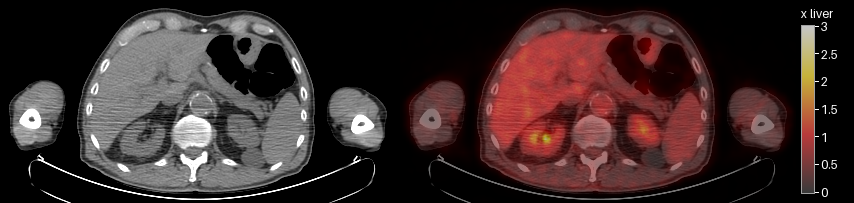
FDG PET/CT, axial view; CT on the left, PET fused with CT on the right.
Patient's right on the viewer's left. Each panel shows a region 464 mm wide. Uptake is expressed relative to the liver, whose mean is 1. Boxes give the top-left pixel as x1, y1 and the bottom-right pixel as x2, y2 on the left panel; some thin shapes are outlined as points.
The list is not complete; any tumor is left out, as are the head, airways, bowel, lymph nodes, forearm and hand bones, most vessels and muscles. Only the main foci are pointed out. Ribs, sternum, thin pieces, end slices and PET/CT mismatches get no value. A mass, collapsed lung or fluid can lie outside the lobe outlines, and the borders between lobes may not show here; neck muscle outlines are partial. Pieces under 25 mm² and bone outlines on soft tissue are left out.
Abdominal level.
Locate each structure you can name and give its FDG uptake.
[{"structure": "left adrenal", "location": "x1=219 y1=98 x2=231 y2=103"}, {"structure": "left kidney", "location": "x1=228 y1=114 x2=258 y2=146", "uptake": "about 1.1 x liver"}, {"structure": "right kidney", "location": "x1=120 y1=122 x2=164 y2=155", "uptake": "about 1.1 x liver"}, {"structure": "liver", "location": "x1=92 y1=31 x2=213 y2=149", "uptake": "mean uptake on this slice 1.0 times the whole liver's mean"}, {"structure": "pancreas", "location": "outline 209,69 213,69 225,83 241,94 260,101 263,104 262,113 258,116 250,109 240,107 231,97 215,88 209,79", "uptake": "about 0.6 x liver"}, {"structure": "spleen", "location": "x1=261 y1=92 x2=299 y2=163", "uptake": "about 0.7 x liver"}, {"structure": "stomach with its contents", "location": "x1=206 y1=35 x2=260 y2=63", "uptake": "about 0.6 x liver"}, {"structure": "aorta", "location": "x1=190 y1=92 x2=212 y2=114", "uptake": "about 0.9 x liver"}, {"structure": "IVC", "location": "x1=161 y1=91 x2=182 y2=105"}, {"structure": "portal or splenic vein", "location": "x1=145 y1=76 x2=166 y2=91 and x1=160 y1=67 x2=164 y2=72"}, {"structure": "left paraspinal muscles", "location": "x1=199 y1=163 x2=258 y2=185", "uptake": "about 0.3 x liver"}, {"structure": "right paraspinal muscles", "location": "x1=137 y1=164 x2=188 y2=184", "uptake": "about 0.4 x liver"}, {"structure": "left humerus", "location": "x1=351 y1=114 x2=372 y2=133", "uptake": "about 0.2 x liver"}, {"structure": "right humerus", "location": "x1=19 y1=108 x2=40 y2=129", "uptake": "about 0.2 x liver"}, {"structure": "vertebrae (parts of two levels)", "location": "x1=176 y1=115 x2=209 y2=133 and x1=190 y1=142 x2=201 y2=145 and x1=202 y1=152 x2=206 y2=160 and x1=182 y1=157 x2=204 y2=181"}, {"structure": "right ribs", "location": "x1=100 y1=60 x2=108 y2=72 and x1=91 y1=83 x2=97 y2=94 and x1=86 y1=104 x2=91 y2=114 and x1=91 y1=135 x2=98 y2=148 and x1=155 y1=160 x2=165 y2=165 and x1=118 y1=164 x2=128 y2=171"}, {"structure": "left ribs", "location": "x1=292 y1=59 x2=300 y2=72 and x1=301 y1=88 x2=306 y2=99 and x1=301 y1=110 x2=305 y2=120 and x1=297 y1=136 x2=303 y2=146 and x1=222 y1=159 x2=236 y2=164 and x1=271 y1=163 x2=281 y2=170"}]
On PET there is increased uptake at x1=143 y1=136 x2=148 y2=141, in or next to the right kidney (up to 2.6 x liver).